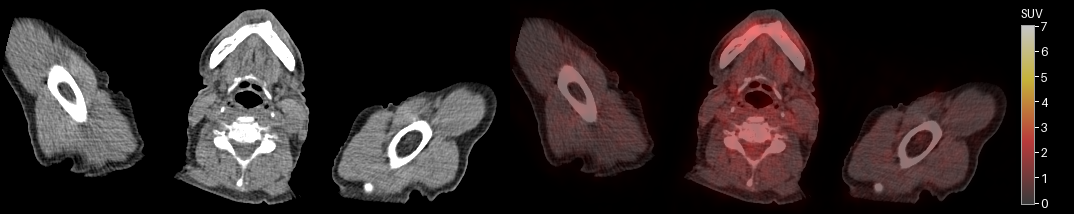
[18F]FDG PET/CT, axial view; left: CT; right: fused PET/CT.
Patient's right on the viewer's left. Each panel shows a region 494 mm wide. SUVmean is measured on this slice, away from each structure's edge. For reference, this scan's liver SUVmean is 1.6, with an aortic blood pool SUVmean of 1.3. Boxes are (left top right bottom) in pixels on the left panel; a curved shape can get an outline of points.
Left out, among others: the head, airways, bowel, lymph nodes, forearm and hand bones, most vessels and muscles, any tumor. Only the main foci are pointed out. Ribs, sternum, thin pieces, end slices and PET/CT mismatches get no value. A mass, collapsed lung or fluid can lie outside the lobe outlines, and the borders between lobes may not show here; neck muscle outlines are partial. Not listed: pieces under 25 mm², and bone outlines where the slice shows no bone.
Level of the middle cervical spine.
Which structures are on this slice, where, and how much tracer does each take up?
[{"structure": "left deep back muscles (part)", "location": "(251 159 270 182)", "uptake": "SUVmean about 1.0"}, {"structure": "right deep back muscles (part)", "location": "(211 159 231 179)", "uptake": "SUVmean about 1.0"}, {"structure": "left humerus", "location": "(389 120 432 167)", "uptake": "SUVmean about 0.6"}, {"structure": "right humerus", "location": "(47 64 85 121)", "uptake": "SUVmean about 0.7"}, {"structure": "cervical vertebrae (parts of three levels)", "location": "(240 117 253 121) and (224 122 268 141) and (214 129 231 150) and (254 134 276 153) and (220 139 228 145)", "uptake": "SUVmean about 1.5"}]